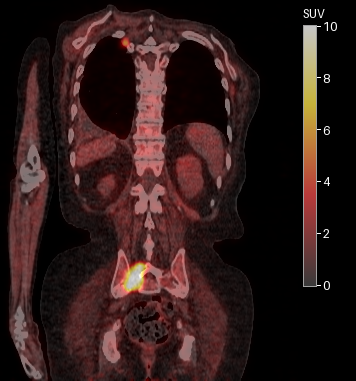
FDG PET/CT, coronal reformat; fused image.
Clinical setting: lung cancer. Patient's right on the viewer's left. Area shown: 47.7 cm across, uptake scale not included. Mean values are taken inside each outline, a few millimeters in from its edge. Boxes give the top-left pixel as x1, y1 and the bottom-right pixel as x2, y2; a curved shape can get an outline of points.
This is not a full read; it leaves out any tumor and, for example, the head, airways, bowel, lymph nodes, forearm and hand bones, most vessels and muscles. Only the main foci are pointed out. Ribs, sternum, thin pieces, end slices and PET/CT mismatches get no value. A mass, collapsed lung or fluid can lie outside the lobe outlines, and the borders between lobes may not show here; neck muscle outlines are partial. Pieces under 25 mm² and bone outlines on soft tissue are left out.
The plane lies in the back part of the trunk.
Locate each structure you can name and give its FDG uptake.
Structures:
- Left kidney: x1=176 y1=156 x2=203 y2=196; SUVmean about 2.0
- Right kidney: x1=98 y1=175 x2=114 y2=192
- Liver: x1=77 y1=139 x2=114 y2=164
- Left lower lobe: x1=164 y1=41 x2=226 y2=136; SUVmean about 0.3
- Right lower lobe: x1=80 y1=54 x2=133 y2=138; SUVmean about 0.4
- Right upper lobe: x1=83 y1=38 x2=125 y2=76; SUVmean about 0.3
- Spleen: x1=186 y1=122 x2=222 y2=177; SUVmean about 1.6
- Left deep back muscles: x1=153 y1=205 x2=184 y2=267 and x1=153 y1=26 x2=170 y2=42; SUVmean about 1.2
- Right deep back muscles: x1=115 y1=206 x2=145 y2=271 and x1=130 y1=23 x2=148 y2=42; SUVmean about 1.2
- Left gluteus maximus: x1=193 y1=267 x2=227 y2=380; SUVmean about 1.1
- Right gluteus maximus: x1=66 y1=259 x2=112 y2=380; SUVmean about 1.1
- Left ilium: x1=171 y1=248 x2=187 y2=297; SUVmean about 2.2
- Left ischium: x1=179 y1=336 x2=193 y2=359; SUVmean about 1.2
- Left hip bone: x1=178 y1=323 x2=180 y2=327
- Right ilium: x1=110 y1=250 x2=128 y2=297; SUVmean about 2.0
- Right ischium: x1=102 y1=321 x2=119 y2=361; SUVmean about 1.5
- Sacrum: x1=120 y1=263 x2=177 y2=296; SUVmean about 2.0 outside the focus
- Right humerus: x1=20 y1=143 x2=43 y2=181; SUVmean about 0.5
- Left scapula: outline 211,36 218,41 226,54 226,61 234,69 234,78 230,76 230,73 225,65 224,54 221,50 219,50 218,45 213,42
- Right scapula: outline 110,9 111,14 108,14 103,22 93,25 86,36 86,40 81,46 76,48 73,41 77,38 83,38 87,33 87,26 90,26 93,23 92,21 100,21 103,19
- Vertebrae (parts of 15 levels): x1=150 y1=17 x2=152 y2=20 and x1=149 y1=24 x2=151 y2=31 and x1=144 y1=38 x2=154 y2=44 and x1=135 y1=43 x2=168 y2=55 and x1=152 y1=54 x2=159 y2=76 and x1=139 y1=62 x2=148 y2=76 and x1=139 y1=77 x2=161 y2=91 and x1=137 y1=92 x2=161 y2=106 and x1=136 y1=107 x2=162 y2=121 and x1=133 y1=122 x2=162 y2=138 and x1=134 y1=141 x2=163 y2=159 and x1=135 y1=161 x2=162 y2=174 and x1=129 y1=184 x2=165 y2=211 and x1=135 y1=201 x2=138 y2=213 and x1=157 y1=201 x2=161 y2=213 and x1=144 y1=212 x2=153 y2=228 and x1=143 y1=235 x2=153 y2=249 and x1=146 y1=248 x2=151 y2=260; SUVmean about 2.1
- Right ribs: x1=112 y1=32 x2=121 y2=37 and x1=83 y1=43 x2=95 y2=57 and x1=127 y1=43 x2=133 y2=52 and x1=135 y1=56 x2=140 y2=67 and x1=77 y1=66 x2=83 y2=78 and x1=136 y1=71 x2=139 y2=80 and x1=74 y1=83 x2=79 y2=95 and x1=71 y1=105 x2=76 y2=119 and x1=68 y1=128 x2=72 y2=142 and x1=70 y1=152 x2=74 y2=164 and x1=75 y1=175 x2=79 y2=183
- Left ribs: outline 185,32 192,32 193,34 197,34 198,36 206,39 211,48 208,48 201,42 197,42 192,38 183,37 and x1=169 y1=43 x2=178 y2=52 and x1=160 y1=56 x2=168 y2=67 and x1=214 y1=58 x2=222 y2=72 and x1=160 y1=69 x2=164 y2=80 and x1=221 y1=79 x2=227 y2=91 and x1=163 y1=84 x2=165 y2=93 and x1=225 y1=99 x2=228 y2=113 and x1=227 y1=126 x2=229 y2=138 and x1=226 y1=154 x2=229 y2=168 and x1=216 y1=176 x2=220 y2=187 and x1=210 y1=199 x2=213 y2=204
Focal uptake at the edge of the sacrum, at x1=121 y1=263 x2=147 y2=292: peak over SUV 10, where the scale ends. There is a focus of increased uptake in the chest, right of the midline, next to the right upper lobe and a right rib (peak SUV 5.5 in this picture), at x1=121 y1=39 x2=128 y2=46.